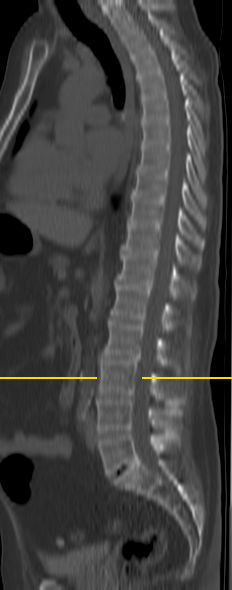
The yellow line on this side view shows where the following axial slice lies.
The line crosses the L3 vertebral body.
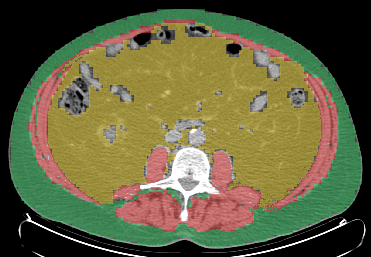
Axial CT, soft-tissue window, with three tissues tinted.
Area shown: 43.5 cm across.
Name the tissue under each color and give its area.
Green: subcutaneous fat, 245 cm²
Yellow: visceral fat, 409 cm²
Red: skeletal muscle, 157 cm²